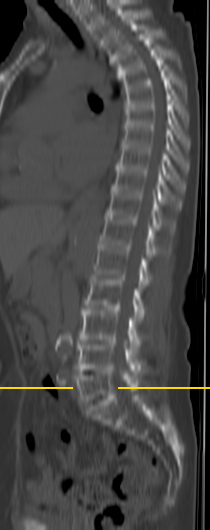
Sagittal CT along the spine; the yellow line, broken over the vertebra, marks the level of the next picture.
Level: L5.
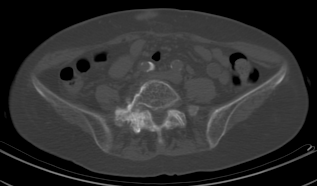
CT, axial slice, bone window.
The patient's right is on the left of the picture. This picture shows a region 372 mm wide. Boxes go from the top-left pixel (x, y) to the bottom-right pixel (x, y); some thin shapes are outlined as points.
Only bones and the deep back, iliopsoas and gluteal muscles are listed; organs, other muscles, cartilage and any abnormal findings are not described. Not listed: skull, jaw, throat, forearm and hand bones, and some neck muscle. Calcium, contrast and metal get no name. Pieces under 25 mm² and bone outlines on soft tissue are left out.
The L5 vertebra is at (116, 81) to (179, 124) and outline (171, 115) (176, 117) (179, 124) (172, 128) (163, 127) (160, 130) (160, 140) (156, 131) (144, 127) (136, 131) (144, 117) (150, 117) (155, 125) (160, 126). The left ilium is at outline (282, 67) (285, 67) (282, 80) (273, 88) (241, 103) (229, 117) (224, 133) (211, 148) (206, 131) (212, 113) (263, 84). The right ilium is at outline (34, 78) (59, 98) (99, 115) (111, 137) (108, 150) (104, 151) (96, 143) (81, 113) (46, 99) (33, 85). Sacrum: (189, 107) to (196, 114). Left deep back muscles: (167, 130) to (202, 154). The right deep back muscles are at (115, 132) to (156, 159). Left gluteus medius at outline (266, 91) (270, 92) (270, 96) (259, 108) (236, 125) (229, 125) (231, 117) (243, 103). Right gluteus medius at (51, 105) to (89, 132). Left psoas at (185, 78) to (214, 100). Right psoas at (95, 86) to (117, 105).